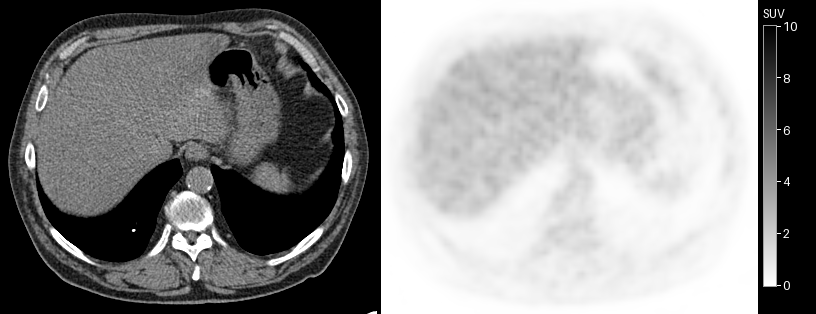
FDG PET/CT, transverse slice; CT on the left, PET in inverted gray scale on the right.
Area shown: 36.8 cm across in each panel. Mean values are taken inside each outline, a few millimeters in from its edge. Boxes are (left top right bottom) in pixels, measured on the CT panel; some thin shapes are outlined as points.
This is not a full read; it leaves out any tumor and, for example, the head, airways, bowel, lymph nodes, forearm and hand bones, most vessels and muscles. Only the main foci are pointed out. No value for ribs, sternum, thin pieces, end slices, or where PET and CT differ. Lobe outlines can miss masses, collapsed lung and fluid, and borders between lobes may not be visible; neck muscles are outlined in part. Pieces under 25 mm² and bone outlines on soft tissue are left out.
Lower chest and upper abdomen.
The liver is at (36 33 228 217), SUVmean 2.2. Left lower lobe, outline 337,114 342,127 342,169 336,200 326,217 305,237 285,249 257,254 241,246 221,209 220,191 212,168 232,174 269,198 289,201 305,198 321,183 334,158, SUVmean 0.3. Right lower lobe outline 172,161 179,162 182,172 160,202 145,247 128,260 93,257 67,240 47,217 38,193 39,187 46,201 64,218 97,221 116,211 150,173: SUVmean 0.3. Left upper lobe: (303 64 325 87). The spleen is at (250 167 293 193). Stomach, (206 47 280 166), SUVmean 1.3. Aorta, (186 167 212 192), SUVmean 1.5. Inferior vena cava (149 147 169 163): SUVmean 1.6. Left deep back muscles (200 250 254 284): SUVmean 0.8. Right deep back muscles, (129 251 189 286), SUVmean 0.7. Vertebrae (parts of three levels) at (172 193 199 204) and (184 214 211 229) and (173 233 185 241) and (198 233 209 241) and outline 209,239 211,244 203,247 194,260 185,250 172,244 173,241 177,241 192,247 198,242 208,241 and (193 267 199 280). The right ribs are at (36 88 46 109) and (26 142 34 166) and (149 225 171 255) and (50 227 89 261). Left ribs: (335 93 346 113) and (343 150 351 180) and outline 321,227 323,229 319,237 305,249 285,260 273,264 269,263 272,259 289,255 310,233 and (212 230 222 243).